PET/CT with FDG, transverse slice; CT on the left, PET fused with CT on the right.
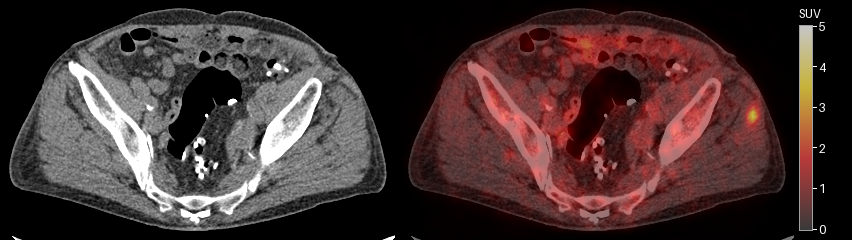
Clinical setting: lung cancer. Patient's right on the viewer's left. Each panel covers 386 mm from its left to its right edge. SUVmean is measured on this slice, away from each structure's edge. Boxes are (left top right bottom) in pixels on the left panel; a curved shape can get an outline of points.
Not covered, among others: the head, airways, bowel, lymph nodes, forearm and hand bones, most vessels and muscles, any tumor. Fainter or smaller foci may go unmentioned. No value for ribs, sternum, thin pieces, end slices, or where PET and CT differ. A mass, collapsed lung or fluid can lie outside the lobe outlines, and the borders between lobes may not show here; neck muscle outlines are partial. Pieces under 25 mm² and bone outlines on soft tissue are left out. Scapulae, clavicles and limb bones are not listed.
The slice passes through the pelvis.
The left iliac artery is at (246 100 259 119). Right iliac artery at (146 96 156 109). Left iliac vein (236 118 256 143): SUVmean 1.1. Right iliac vein at (145 112 159 126). Left gluteus maximus outline 356,160 361,161 361,174 347,185 291,197 245,216 237,211 242,204 288,178 322,172: SUVmean 0.5. Right gluteus maximus, outline 42,143 144,193 155,206 155,211 140,211 119,200 49,176 40,157, SUVmean 0.5. Left gluteus medius, (285 95 364 171), SUVmean 0.9. Right gluteus medius, outline 54,83 61,86 65,105 79,123 124,160 121,168 100,165 52,145 43,137 40,128 43,92, SUVmean 0.7. The left gluteus minimus is at outline 331,89 341,93 332,122 310,145 294,149 297,141 316,122 323,98, SUVmean 0.7. Right gluteus minimus, outline 63,73 73,76 82,99 110,135 110,143 92,132 72,105 62,83, SUVmean 0.8. The left iliopsoas is at outline 309,66 321,67 325,74 309,77 275,114 266,117 254,99 257,89 266,83 279,83, SUVmean 1.0. Right iliopsoas outline 88,60 120,80 136,80 144,84 147,99 138,115 134,117 123,111 86,66: SUVmean 0.8. The left hip bone is at (260 78 321 163) and (248 173 259 191), SUVmean 1.4. Right hip bone outline 69,63 88,70 145,136 150,160 144,185 140,186 114,136 89,108: SUVmean 1.3. Sacrum outline 245,184 244,199 231,209 230,214 222,211 219,201 214,200 208,204 208,216 199,217 198,222 182,216 182,207 176,198 224,197 and (146 177 171 211): SUVmean 1.1.